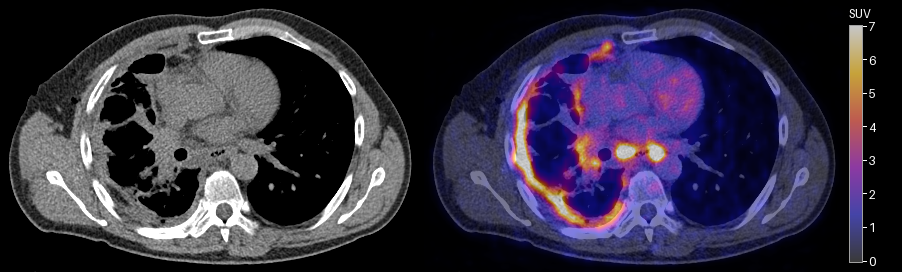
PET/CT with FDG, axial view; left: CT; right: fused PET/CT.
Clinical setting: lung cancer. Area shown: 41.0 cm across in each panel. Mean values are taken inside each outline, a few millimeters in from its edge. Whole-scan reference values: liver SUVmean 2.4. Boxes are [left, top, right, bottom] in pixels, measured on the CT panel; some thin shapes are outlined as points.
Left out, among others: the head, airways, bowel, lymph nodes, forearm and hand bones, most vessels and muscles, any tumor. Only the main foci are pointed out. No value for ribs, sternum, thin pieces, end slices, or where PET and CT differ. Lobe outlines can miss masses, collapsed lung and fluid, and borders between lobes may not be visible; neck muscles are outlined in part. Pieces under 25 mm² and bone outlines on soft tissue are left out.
Chest.
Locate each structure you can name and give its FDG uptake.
Anatomy and uptake:
- Lower lobe of the left lung: [248, 102, 353, 225]; mean SUV 0.7, well below the liver
- Lower lobe of the right lung: [128, 167, 197, 218] and [106, 184, 128, 205]; mean SUV 1.3, below the liver
- Middle lobe of the right lung: [128, 79, 154, 123]
- Upper lobe of the left lung: [225, 36, 350, 132]; mean SUV 0.5, well below the liver
- Upper lobe of the right lung: [97, 55, 164, 189]; mean SUV 1.2, below the liver
- Heart muscle: [226, 61, 279, 125]; mean SUV 2.6, similar to the liver
- Left atrium: [200, 112, 245, 141]; mean SUV 1.9, below the liver
- Right atrium: [160, 84, 179, 108]
- Left ventricle: [255, 89, 257, 98]
- Right ventricle: [200, 52, 248, 89]; mean SUV 1.6, below the liver
- Aorta: [181, 86, 217, 117] and [231, 153, 257, 180]; mean SUV 1.9, below the liver
- Pulmonary artery: [160, 139, 177, 154]
- Left paraspinal muscles: [231, 229, 268, 249]; mean SUV 0.7
- Right paraspinal muscles: [185, 227, 220, 249]; mean SUV 0.7
- Left scapula: outline 378,168 382,168 384,171 382,181 368,191 358,208 339,222 340,217 351,211 365,195 372,174
- Right scapula: outline 50,171 59,173 67,188 87,211 106,223 103,225 89,217 63,187 52,183 46,175
- Sternum: [198, 29, 234, 43]
- Vertebrae (parts of two levels): [192, 172, 256, 235] and [221, 229, 228, 240]; mean SUV 1.5
- Right ribs: [87, 65, 116, 114] and [81, 136, 90, 168] and [94, 180, 118, 216] and outline 201,201 205,205 204,212 194,223 193,229 181,236 150,236 139,231 143,228 171,229 185,224 192,219
- Left ribs: [281, 34, 307, 49] and [341, 72, 354, 95] and [354, 117, 363, 146] and outline 349,176 348,187 337,206 323,221 309,228 324,215 323,211 and [243, 203, 248, 211]
There is a focus of increased uptake in the chest, near the midline, next to the aorta (peak above the display maximum of SUV 7), at [221, 144, 242, 162]. There is a focus of increased uptake in the chest, right of the midline (peak above the display maximum of SUV 7), at [189, 145, 214, 165]. An area of increased uptake lies in the chest, right of the midline, next to the upper lobe of the right lung and the lower lobe of the right lung, covering [88, 81, 199, 227]; peak above the display maximum of SUV 7. There is a focus of increased uptake in the chest, right of the midline, next to the upper lobe of the right lung and the pulmonary artery (peak above the display maximum of SUV 7), at [149, 133, 177, 171]. There is a focus of increased uptake in the chest, right of the midline, next to the upper lobe of the right lung (SUV up to 6.0 here), at [162, 41, 188, 60]. A focus of increased uptake lies at the edge of the middle lobe of the right lung, at [148, 100, 157, 117]; SUV up to 4.5 here.